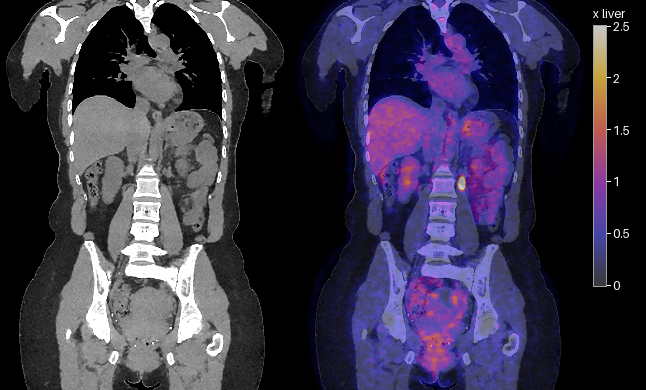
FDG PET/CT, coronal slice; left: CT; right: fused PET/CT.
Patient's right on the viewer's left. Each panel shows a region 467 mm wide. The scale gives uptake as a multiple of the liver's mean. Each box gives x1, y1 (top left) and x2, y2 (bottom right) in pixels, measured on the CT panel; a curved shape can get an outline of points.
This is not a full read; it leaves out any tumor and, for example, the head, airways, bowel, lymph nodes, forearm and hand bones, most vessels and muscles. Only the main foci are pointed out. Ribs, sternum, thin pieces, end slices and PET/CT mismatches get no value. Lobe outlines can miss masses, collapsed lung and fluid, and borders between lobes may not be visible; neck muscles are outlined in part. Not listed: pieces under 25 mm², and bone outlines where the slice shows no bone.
The plane lies in the middle of the trunk.
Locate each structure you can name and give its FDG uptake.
On this slice:
Left adrenal gland: x1=164 y1=137 x2=169 y2=149
Left kidney: x1=176 y1=160 x2=187 y2=175
Right kidney: x1=102 y1=169 x2=120 y2=203
Liver: x1=73 y1=94 x2=134 y2=174 and x1=141 y1=119 x2=149 y2=136; here 1.0 times the whole liver's mean
Left lower lobe: x1=176 y1=92 x2=221 y2=115; mean uptake 0.2 times the liver's
Right lower lobe: x1=72 y1=85 x2=134 y2=109; mean uptake 0.2 times the liver's
Right middle lobe: x1=72 y1=67 x2=130 y2=93; mean uptake 0.2 times the liver's
Left upper lobe: x1=151 y1=4 x2=221 y2=96; mean uptake 0.2 times the liver's
Right upper lobe: x1=75 y1=4 x2=141 y2=73; mean uptake 0.2 times the liver's
Pancreas: x1=169 y1=131 x2=193 y2=144; mean uptake 0.8 times the liver's
Stomach: x1=165 y1=110 x2=203 y2=134; mean uptake 0.8 times the liver's
Myocardium: x1=172 y1=87 x2=179 y2=103
Left atrium: x1=135 y1=66 x2=172 y2=100; mean uptake 0.8 times the liver's
Aorta: x1=149 y1=120 x2=163 y2=159 and x1=154 y1=34 x2=169 y2=46; mean uptake 0.8 times the liver's
Inferior vena cava: x1=125 y1=99 x2=149 y2=161; mean uptake 0.7 times the liver's
Pulmonary artery: x1=128 y1=56 x2=147 y2=66 and x1=161 y1=50 x2=172 y2=59; mean uptake 0.8 times the liver's
Left gluteus maximus: x1=202 y1=359 x2=221 y2=389 and x1=218 y1=291 x2=227 y2=330; mean uptake 0.3 times the liver's
Right gluteus maximus: x1=57 y1=284 x2=81 y2=389; mean uptake 0.3 times the liver's
Left gluteus medius: x1=194 y1=252 x2=221 y2=331; mean uptake 0.3 times the liver's
Right gluteus medius: x1=67 y1=246 x2=90 y2=315; mean uptake 0.3 times the liver's
Left gluteus minimus: outline 198,299 205,306 205,309 209,314 209,328 206,324 205,317 203,316 199,308 197,300
Right gluteus minimus: x1=84 y1=287 x2=92 y2=314
Left psoas: x1=159 y1=186 x2=180 y2=251; mean uptake 0.2 times the liver's
Left iliacus: x1=181 y1=254 x2=186 y2=260
Right psoas: x1=108 y1=186 x2=133 y2=254; mean uptake 0.3 times the liver's
Right iliacus: x1=97 y1=250 x2=107 y2=268
Left ilium and acetabulum: x1=173 y1=244 x2=202 y2=343; mean uptake 0.4 times the liver's
Left inferior pubic (ischiopubic) ramus and ischium: x1=166 y1=352 x2=172 y2=364
Right ilium and acetabulum: x1=84 y1=241 x2=109 y2=341; mean uptake 0.4 times the liver's
Right inferior pubic (ischiopubic) ramus and ischium: x1=109 y1=351 x2=118 y2=363
Sacrum: x1=125 y1=264 x2=176 y2=286; mean uptake 0.5 times the liver's
Left femur: x1=207 y1=334 x2=222 y2=355 and x1=188 y1=319 x2=201 y2=333; mean uptake 0.3 times the liver's
Right femur: x1=67 y1=330 x2=69 y2=336
Left scapula: outline 223,0 227,0 227,6 222,11 222,18 227,27 227,31 234,37 232,40 227,39 226,26 219,16 215,13 208,13 206,11 220,11 and x1=195 y1=7 x2=204 y2=10
Right scapula: outline 51,5 55,6 57,15 65,19 73,17 67,22 63,40 55,40 60,31 59,22 50,14 41,14 45,7; mean uptake 0.4 times the liver's
Vertebrae (parts of 7 levels): x1=131 y1=0 x2=155 y2=18 and x1=140 y1=17 x2=150 y2=30 and x1=138 y1=166 x2=155 y2=174 and x1=133 y1=179 x2=160 y2=196 and x1=133 y1=201 x2=160 y2=220 and x1=131 y1=224 x2=158 y2=241 and x1=122 y1=244 x2=165 y2=261; mean uptake 0.6 times the liver's
Right ribs: x1=126 y1=2 x2=131 y2=8 and x1=87 y1=21 x2=96 y2=30 and x1=76 y1=44 x2=81 y2=54 and x1=71 y1=62 x2=74 y2=74 and x1=68 y1=84 x2=71 y2=93 and x1=67 y1=100 x2=71 y2=110 and x1=67 y1=115 x2=70 y2=124 and x1=70 y1=131 x2=72 y2=144 and x1=70 y1=152 x2=72 y2=160 and x1=76 y1=175 x2=78 y2=184 and x1=84 y1=194 x2=85 y2=198
Left ribs: x1=155 y1=1 x2=161 y2=5 and x1=188 y1=11 x2=198 y2=21 and x1=208 y1=34 x2=213 y2=43 and x1=217 y1=52 x2=220 y2=63 and x1=221 y1=72 x2=224 y2=81 and x1=222 y1=90 x2=226 y2=100 and x1=222 y1=109 x2=224 y2=119 and x1=222 y1=126 x2=226 y2=138 and x1=222 y1=146 x2=224 y2=156 and x1=217 y1=171 x2=220 y2=181
There is also increased uptake at x1=162 y1=176 x2=168 y2=189 (peak above 2.5 times the liver's mean, the top of the scale).